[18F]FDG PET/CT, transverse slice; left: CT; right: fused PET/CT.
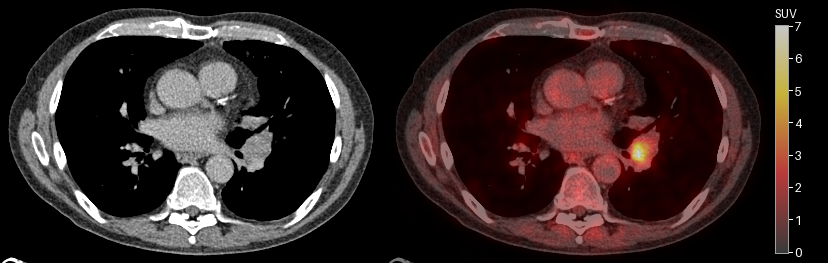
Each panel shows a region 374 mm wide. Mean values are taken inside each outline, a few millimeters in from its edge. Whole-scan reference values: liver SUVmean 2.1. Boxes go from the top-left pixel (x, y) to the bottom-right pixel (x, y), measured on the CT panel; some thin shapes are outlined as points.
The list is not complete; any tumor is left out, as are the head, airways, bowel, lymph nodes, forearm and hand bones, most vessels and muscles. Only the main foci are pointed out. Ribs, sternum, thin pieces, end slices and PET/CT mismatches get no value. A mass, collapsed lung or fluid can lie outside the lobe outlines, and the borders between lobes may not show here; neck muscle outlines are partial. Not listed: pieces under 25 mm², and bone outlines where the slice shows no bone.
The slice passes through the chest.
Structures:
Left lower lobe: (222, 137) to (331, 220); SUVmean about 0.5, well below the liver
Right lower lobe: (57, 124) to (179, 216) and (137, 137) to (150, 145); SUVmean about 0.5, well below the liver
Right middle lobe: (55, 66) to (144, 139); SUVmean about 0.5, well below the liver
Left upper lobe: (223, 41) to (334, 142) and (228, 130) to (251, 146); SUVmean about 0.6, well below the liver
Right upper lobe: (69, 36) to (201, 80); SUVmean about 0.3, well below the liver
Left atrium: (162, 113) to (219, 148); SUVmean about 1.5, below the liver
Aorta: (157, 70) to (199, 108) and (206, 155) to (233, 182); SUVmean about 1.5, below the liver
Junction of the right ventricular outflow tract and the main pulmonary artery: (198, 61) to (236, 94); SUVmean about 1.1, below the liver
Pulmonary artery: (251, 146) to (267, 166)
Left deep back muscles: (198, 227) to (251, 245); SUVmean about 1.4
Right deep back muscles: (142, 224) to (187, 243); SUVmean about 1.2
Right scapula: (32, 133) to (47, 163)
Sternum: (180, 21) to (213, 38)
Vertebrae (parts of three levels): (172, 169) to (214, 209) and (202, 215) to (213, 219) and (169, 217) to (216, 233) and (189, 237) to (194, 242); SUVmean about 1.7
Right ribs: (95, 24) to (124, 40) and (51, 81) to (60, 112) and (55, 144) to (65, 169) and (77, 192) to (105, 222) and (149, 200) to (172, 220)
Left ribs: (261, 35) to (287, 45) and (326, 75) to (338, 108) and (329, 138) to (339, 162) and outline (319, 190) (318, 197) (307, 213) (291, 225) (285, 226) (294, 219) (295, 212) (299, 207) and (214, 202) to (240, 223)
There is a focus of increased uptake in the chest, left of the midline, next to the pulmonary artery and the left upper lobe (peak over SUV 7, where the scale ends), at (244, 140) to (260, 162).